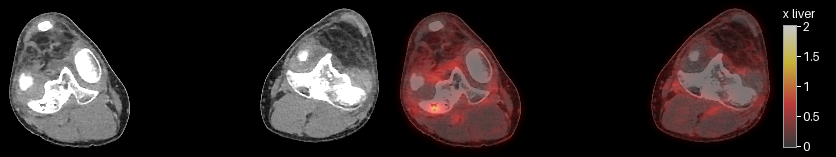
18F-FDG PET/CT, axial view; CT on the left, PET fused with CT on the right.
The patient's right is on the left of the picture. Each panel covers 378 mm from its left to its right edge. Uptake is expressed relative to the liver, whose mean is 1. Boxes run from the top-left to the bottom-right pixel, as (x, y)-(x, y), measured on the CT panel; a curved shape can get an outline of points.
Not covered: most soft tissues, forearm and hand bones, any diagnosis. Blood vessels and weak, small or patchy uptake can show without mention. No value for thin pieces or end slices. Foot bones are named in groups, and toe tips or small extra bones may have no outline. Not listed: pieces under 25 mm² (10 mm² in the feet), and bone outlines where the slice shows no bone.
At or near the knees.
The left femur is at (297, 47)-(310, 58). Right femur, (73, 49)-(101, 81) and (19, 72)-(35, 87), mean uptake 0.1 times the liver's. Right patella: (39, 21)-(50, 29). The left tibia is at (289, 50)-(367, 109), mean uptake 0.1 times the liver's. The right tibia is at (22, 62)-(99, 114), mean uptake 0.2 times the liver's outside the focus.
There is a focus of increased uptake in the right tibia (peak uptake 1.1 times the liver's mean), at (39, 104)-(48, 112). Blood vessels and other physiologic uptake can look like this, as can disease.